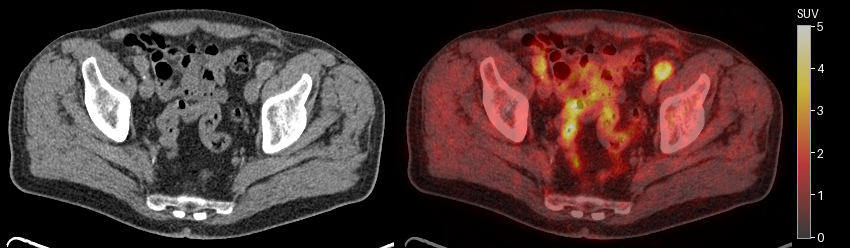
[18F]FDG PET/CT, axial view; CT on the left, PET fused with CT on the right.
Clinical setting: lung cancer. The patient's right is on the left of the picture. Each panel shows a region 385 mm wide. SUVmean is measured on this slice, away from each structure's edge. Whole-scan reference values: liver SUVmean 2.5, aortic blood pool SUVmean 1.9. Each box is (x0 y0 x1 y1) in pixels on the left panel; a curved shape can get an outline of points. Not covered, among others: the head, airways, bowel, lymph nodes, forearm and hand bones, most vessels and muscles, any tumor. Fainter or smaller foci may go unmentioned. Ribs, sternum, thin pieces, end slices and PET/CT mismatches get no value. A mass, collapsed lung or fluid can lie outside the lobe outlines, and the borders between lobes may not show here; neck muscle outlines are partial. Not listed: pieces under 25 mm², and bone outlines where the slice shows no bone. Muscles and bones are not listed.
The slice passes through the pelvis.
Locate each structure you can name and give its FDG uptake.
The left external iliac artery is at (255 61 273 83), mean SUV 3.9, above the liver. Right external iliac artery: (134 57 148 79). Left external iliac vein, (244 78 259 102), mean SUV 1.5, below the liver. Right external iliac vein: (140 80 153 97).
There is also increased uptake at (172 101 180 111) (SUV up to 4.5 here), outside the named organs.